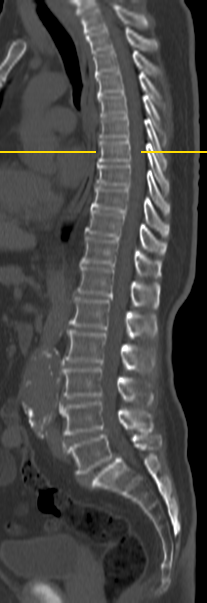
Sagittal CT along the spine; the yellow line, broken over the vertebra, marks the level of the next picture.
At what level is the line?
The slice is at T7.
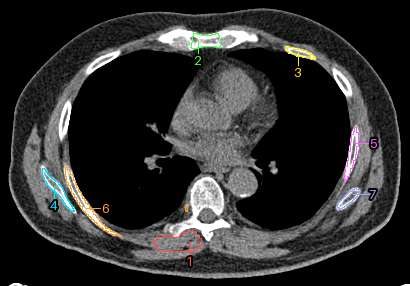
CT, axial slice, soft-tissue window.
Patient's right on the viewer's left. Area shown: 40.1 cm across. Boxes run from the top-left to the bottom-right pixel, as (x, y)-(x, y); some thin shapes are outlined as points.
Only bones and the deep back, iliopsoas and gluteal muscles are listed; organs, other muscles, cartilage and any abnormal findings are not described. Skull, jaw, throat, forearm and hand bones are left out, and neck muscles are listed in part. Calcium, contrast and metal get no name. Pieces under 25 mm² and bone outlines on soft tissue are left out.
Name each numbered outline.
1: right deep back muscles
2: sternum
3: left 5th rib
4: right scapula
5: left 7th rib
6: right 7th rib
7: left scapula
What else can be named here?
Part of T6: (202, 231)-(212, 239)
T7 vertebra: (170, 177)-(230, 236)
Left 6th rib: (333, 69)-(350, 97)
Right 5th rib: (86, 52)-(118, 74)
Right 6th rib: (59, 101)-(70, 140)
Left deep back muscles: (213, 231)-(259, 251)